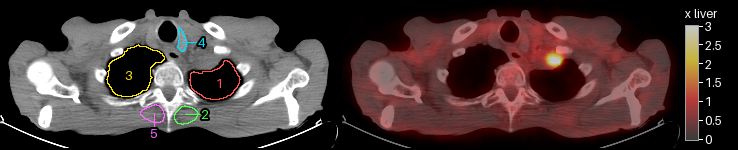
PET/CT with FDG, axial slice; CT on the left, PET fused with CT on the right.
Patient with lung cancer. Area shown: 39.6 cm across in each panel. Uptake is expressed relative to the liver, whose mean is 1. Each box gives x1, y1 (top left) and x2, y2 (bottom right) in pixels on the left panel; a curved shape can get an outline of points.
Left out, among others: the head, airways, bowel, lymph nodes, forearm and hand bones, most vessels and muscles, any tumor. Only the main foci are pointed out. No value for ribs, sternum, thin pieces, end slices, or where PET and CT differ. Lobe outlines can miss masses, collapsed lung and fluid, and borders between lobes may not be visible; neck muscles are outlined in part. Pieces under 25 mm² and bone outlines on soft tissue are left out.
Level of the thoracic inlet.
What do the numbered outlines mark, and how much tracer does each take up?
1: left upper lobe, mean uptake 0.2 times the liver's
2: left deep back muscles, mean uptake 0.5 times the liver's
3: right upper lobe, mean uptake 0.1 times the liver's
4: left thyroid lobe
5: right deep back muscles, mean uptake 0.4 times the liver's
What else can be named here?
Right thyroid lobe: x1=148 y1=27 x2=154 y2=38
Left clavicle: x1=205 y1=23 x2=225 y2=40
Right clavicle: x1=110 y1=23 x2=133 y2=44
Right humerus: x1=27 y1=60 x2=55 y2=89; mean uptake 0.2 times the liver's
Left scapula: outline 295,68 305,71 308,80 292,91 299,110 297,122 290,124 287,105 282,97 257,101; mean uptake 0.5 times the liver's
Right scapula: x1=38 y1=79 x2=78 y2=102 and x1=38 y1=105 x2=51 y2=126; mean uptake 0.5 times the liver's
Vertebrae (parts of two levels): x1=154 y1=65 x2=183 y2=85 and outline 178,88 195,102 180,104 168,122 167,111 160,102 141,106 156,89 170,102; mean uptake 0.7 times the liver's
Right ribs: x1=112 y1=47 x2=122 y2=56 and x1=97 y1=70 x2=106 y2=81 and outline 147,91 150,92 149,95 133,103 115,104 107,101 107,99 124,101 139,96
Left ribs: x1=214 y1=47 x2=227 y2=53 and x1=236 y1=64 x2=248 y2=75 and x1=233 y1=81 x2=251 y2=98 and x1=186 y1=88 x2=196 y2=99
Focal uptake in the lower neck or upper chest, left of the midline, next to the left upper lobe and a left rib, at x1=203 y1=51 x2=221 y2=67: peak above 3 times the liver's mean, the top of the scale.